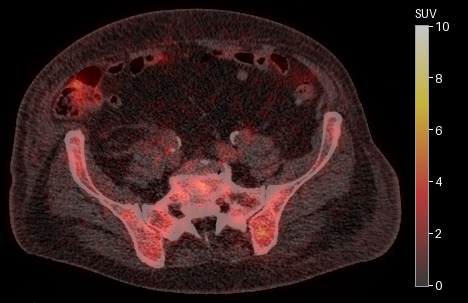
[18F]FDG PET/CT, axial slice; fused image.
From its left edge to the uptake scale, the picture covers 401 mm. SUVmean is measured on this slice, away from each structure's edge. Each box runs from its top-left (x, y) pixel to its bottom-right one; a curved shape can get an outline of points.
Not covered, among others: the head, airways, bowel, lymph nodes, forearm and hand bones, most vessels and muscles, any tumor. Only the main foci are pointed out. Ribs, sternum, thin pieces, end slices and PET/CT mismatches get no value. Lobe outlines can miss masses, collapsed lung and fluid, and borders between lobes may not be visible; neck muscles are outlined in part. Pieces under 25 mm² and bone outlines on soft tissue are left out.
Pelvis.
Left iliac artery: (230, 130) to (249, 142). The right iliac artery is at (161, 130) to (180, 152), SUVmean 1.3. Left iliac vein, (215, 143) to (239, 162), SUVmean 1.8. Right iliac vein at (164, 153) to (179, 169). Left deep back muscles, (215, 236) to (246, 263), SUVmean 0.7. Right deep back muscles (170, 240) to (203, 266): SUVmean 0.6. Left gluteus maximus, (281, 214) to (326, 247), SUVmean 0.5. Right gluteus maximus (70, 227) to (135, 266): SUVmean 0.5. Left gluteus medius, outline (343, 136) (348, 136) (354, 160) (345, 192) (296, 221) (284, 221) (284, 213) (293, 197) (329, 169), SUVmean 0.6. Right gluteus medius, outline (52, 173) (62, 174) (89, 202) (115, 217) (125, 227) (128, 238) (121, 238) (83, 219) (53, 212) (47, 203) (47, 179), SUVmean 0.5. The left psoas is at (236, 136) to (277, 175), SUVmean 0.8. Left iliacus, outline (317, 125) (322, 128) (322, 138) (316, 161) (291, 178) (283, 181) (272, 179) (289, 160) (309, 149), SUVmean 0.7. Right psoas (129, 145) to (163, 184): SUVmean 0.9. Right iliacus outline (89, 157) (113, 182) (128, 187) (135, 198) (126, 201) (113, 198) (99, 189) (87, 170): SUVmean 0.9. The left ilium is at outline (326, 111) (336, 111) (340, 116) (336, 149) (325, 164) (286, 200) (277, 222) (275, 243) (258, 255) (253, 249) (250, 220) (263, 209) (269, 185) (291, 182) (305, 174) (317, 161), SUVmean 2.8. Right ilium, outline (76, 128) (80, 128) (85, 137) (86, 169) (94, 186) (119, 204) (137, 204) (143, 223) (162, 239) (163, 266) (153, 267) (141, 261) (123, 220) (73, 179) (64, 139) (70, 130), SUVmean 2.5. Sacrum (143, 171) to (265, 241): SUVmean 2.4.